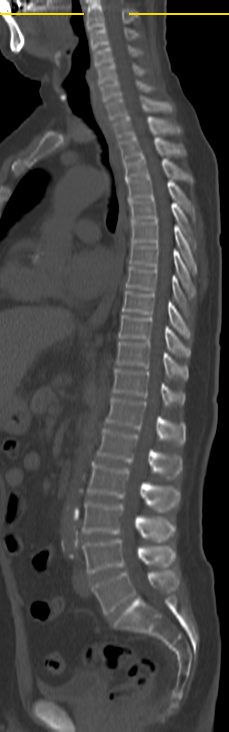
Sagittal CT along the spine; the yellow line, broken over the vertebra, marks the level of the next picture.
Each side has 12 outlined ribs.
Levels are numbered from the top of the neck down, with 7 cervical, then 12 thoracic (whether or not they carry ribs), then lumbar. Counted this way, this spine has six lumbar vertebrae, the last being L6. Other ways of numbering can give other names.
The line runs through the body of C2.
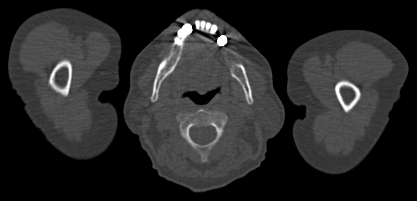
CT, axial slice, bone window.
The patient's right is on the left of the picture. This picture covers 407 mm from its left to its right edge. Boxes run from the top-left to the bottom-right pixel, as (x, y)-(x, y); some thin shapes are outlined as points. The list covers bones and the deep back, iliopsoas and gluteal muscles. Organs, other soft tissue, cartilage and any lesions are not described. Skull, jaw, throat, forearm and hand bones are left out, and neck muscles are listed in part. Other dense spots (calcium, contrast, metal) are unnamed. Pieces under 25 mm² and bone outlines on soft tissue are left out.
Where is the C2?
At (177, 109)-(227, 160).
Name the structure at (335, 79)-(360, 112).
Left humerus.
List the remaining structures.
Right humerus: (49, 58)-(72, 97)